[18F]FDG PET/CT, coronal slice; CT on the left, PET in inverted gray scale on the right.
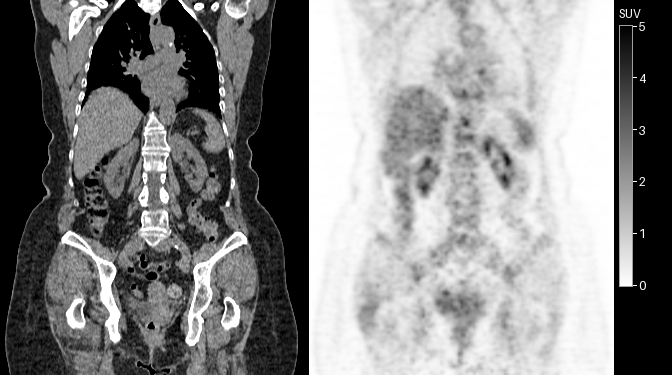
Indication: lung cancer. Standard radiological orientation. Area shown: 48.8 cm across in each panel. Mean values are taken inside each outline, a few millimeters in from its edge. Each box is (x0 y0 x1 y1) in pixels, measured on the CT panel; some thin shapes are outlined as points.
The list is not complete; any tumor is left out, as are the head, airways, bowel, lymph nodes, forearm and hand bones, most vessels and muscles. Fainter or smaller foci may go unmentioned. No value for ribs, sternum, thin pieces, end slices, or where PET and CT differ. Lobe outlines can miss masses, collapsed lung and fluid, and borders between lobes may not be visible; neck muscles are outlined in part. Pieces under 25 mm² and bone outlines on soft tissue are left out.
The plane lies in the middle of the trunk.
The urinary bladder is at (128 298 145 308). The left kidney is at (170 133 207 192), SUVmean 2.8, above the liver. Right kidney (103 137 137 198): SUVmean 2.6, above the liver. Liver, (74 88 141 179), SUVmean 2.2. Left lower lobe at outline 191,88 199,96 212,94 218,97 217,106 220,117 217,111 201,106 197,100 195,104 188,104 179,108 178,105 187,100. Right lower lobe at outline 130,77 131,79 136,77 139,82 140,95 147,97 147,110 139,108 136,101 129,95 128,87 126,91 112,83 106,83 105,85 101,83 90,89 87,87 87,82 93,79 122,82 130,81. The right middle lobe is at (87 69 129 81), SUVmean 0.7, well below the liver. Left upper lobe (160 0 218 96): SUVmean 0.6, well below the liver. Right upper lobe (88 0 148 74): SUVmean 0.6, well below the liver. The spleen is at (193 111 224 153), SUVmean 2.1, similar to the liver. Left atrium, (143 69 175 95), SUVmean 1.6, below the liver. The aorta is at (159 97 174 123) and (154 26 174 44), SUVmean 1.4, below the liver. Left iliac artery (170 238 190 260): SUVmean 1.3, below the liver. Right iliac artery at (137 247 141 248). The left iliac vein is at (180 259 189 271) and (164 240 169 250), SUVmean 1.6, below the liver. Right iliac vein, (119 236 143 265), SUVmean 1.6, below the liver. Portal and splenic vein at (191 129 198 134). Pulmonary artery (129 51 174 72): SUVmean 1.5, below the liver. Left gluteus maximus: (217 352 228 370). The right gluteus maximus is at (76 352 96 374). The left gluteus medius is at (217 246 254 299), SUVmean 0.7. The right gluteus medius is at (48 246 92 305), SUVmean 1.0. The left gluteus minimus is at (210 270 219 295). Right gluteus minimus: (93 266 97 280). Left iliacus (193 240 224 261): SUVmean 0.6. Left psoas: outline 168,163 170,163 170,168 177,182 176,203 178,206 178,215 172,200 173,191 170,185 170,169 168,168. Right iliacus, (85 238 115 260), SUVmean 0.8. Right psoas at (131 161 141 192). Left hip bone, outline 235,231 244,234 245,243 231,248 212,264 208,281 211,297 207,306 200,313 202,321 200,322 198,340 194,344 187,344 185,337 188,333 188,313 195,291 193,268 196,262 206,261 213,253 216,253, SUVmean 1.4. Right ilium and ischium, outline 67,231 78,234 96,255 112,262 115,268 115,273 109,285 113,301 119,311 116,324 119,338 115,342 109,338 109,328 106,325 109,311 101,299 100,292 102,287 97,264 90,254 78,246 62,243 62,236, SUVmean 1.6. Left clavicle at (194 4 202 10). Right clavicle at (86 0 106 8). Left femur, (221 296 239 329), SUVmean 0.6. The right femur is at (66 298 84 327), SUVmean 0.7. The left humerus is at (224 0 249 18), SUVmean 0.6. The right humerus is at (68 0 78 8). The left scapula is at (212 2 217 10). The right scapula is at (68 0 99 40), SUVmean 1.1. Vertebrae (parts of 9 levels), (140 0 160 8) and (143 7 157 14) and (144 114 163 130) and (142 131 169 149) and (142 152 167 170) and (142 172 146 183) and (160 174 165 183) and (138 186 147 201) and (160 187 167 201) and (142 202 145 205) and (140 210 169 231) and (142 234 164 245), SUVmean 2.1. The right ribs are at (114 0 123 8) and (95 26 102 36) and (88 47 92 57) and (85 64 87 70) and (81 79 85 87) and (79 92 83 100) and (76 105 80 115) and (73 126 76 134) and (69 150 72 158) and (69 178 72 185) and (74 199 78 203). The left ribs are at (178 0 195 20) and (203 30 209 40) and (213 47 216 55) and (217 62 220 70) and (218 75 223 83) and (219 88 224 96) and (219 101 223 111) and (223 122 227 134) and (229 148 233 158) and (231 178 233 186) and (226 201 228 205).
On PET there is increased uptake at (194 176 196 181) and (195 154 200 164), in or next to the left kidney (brightest of these: peak SUV 4.9 in this picture).